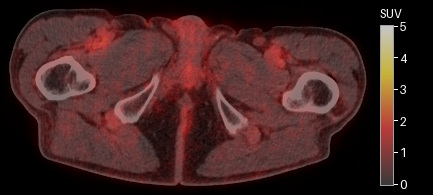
18F-FDG PET/CT, axial view; fused image.
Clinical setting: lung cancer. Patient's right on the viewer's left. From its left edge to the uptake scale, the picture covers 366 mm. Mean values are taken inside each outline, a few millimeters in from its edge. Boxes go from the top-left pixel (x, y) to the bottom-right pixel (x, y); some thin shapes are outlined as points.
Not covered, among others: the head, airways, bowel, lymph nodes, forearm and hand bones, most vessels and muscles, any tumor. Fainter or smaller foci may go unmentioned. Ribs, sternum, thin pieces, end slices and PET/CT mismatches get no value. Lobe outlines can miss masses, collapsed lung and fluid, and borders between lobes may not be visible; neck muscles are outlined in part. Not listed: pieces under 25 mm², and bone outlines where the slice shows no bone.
Pelvic level.
[{"structure": "left gluteus maximus", "location": "(204, 122) to (318, 175)", "uptake": "SUVmean 0.6"}, {"structure": "right gluteus maximus", "location": "(53, 111) to (155, 169)", "uptake": "SUVmean 0.6"}, {"structure": "left inferior pubic (ischiopubic) ramus and ischium", "location": "(214, 88) to (247, 133)", "uptake": "SUVmean 0.5"}, {"structure": "right inferior pubic (ischiopubic) ramus and ischium", "location": "(114, 74) to (158, 123)", "uptake": "SUVmean 0.6"}, {"structure": "left femur", "location": "(283, 71) to (338, 113)", "uptake": "SUVmean 0.5"}, {"structure": "right femur", "location": "(35, 56) to (94, 100)", "uptake": "SUVmean 0.4"}]